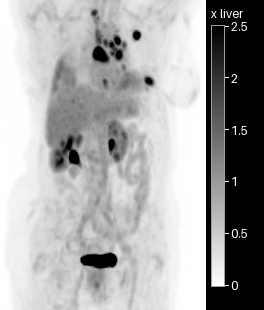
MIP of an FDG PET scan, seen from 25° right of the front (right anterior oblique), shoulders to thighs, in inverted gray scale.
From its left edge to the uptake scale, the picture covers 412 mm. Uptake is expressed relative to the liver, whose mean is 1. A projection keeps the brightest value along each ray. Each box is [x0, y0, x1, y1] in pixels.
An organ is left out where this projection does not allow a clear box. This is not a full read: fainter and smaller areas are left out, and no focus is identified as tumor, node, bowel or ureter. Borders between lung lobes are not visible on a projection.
Liver [44, 85, 139, 160]: projected value about 1.1 x the liver's mean. Left kidney, [102, 119, 130, 170], peak above 2.5 times the liver's mean, the top of the scale. Right kidney, [46, 133, 84, 180], peak above 2.5 times the liver's mean, the top of the scale. Urinary bladder [79, 252, 118, 270]: peak above 2.5 times the liver's mean, the top of the scale.
Focal uptake in the chest, left of the midline, at [131, 29, 142, 40]: peak above 2.5 times the liver's mean, the top of the scale. An area of increased uptake lies in the chest, left of the midline, covering [95, 29, 124, 60]; peak above 2.5 times the liver's mean, the top of the scale. A focus of increased uptake lies in the left lung field, in or next to the left upper lobe, at [143, 77, 154, 85]; peak above 2.5 times the liver's mean, the top of the scale. There is a focus of increased uptake in the lower neck or upper chest, right of the midline (peak uptake 2.3 times the liver's mean), at [90, 9, 98, 18]. Focal uptake in the chest, left of the midline, at [102, 78, 108, 88]: peak uptake 2.0 times the liver's mean. A focus of increased uptake lies in the chest, right of the midline, at [55, 62, 63, 80]; peak uptake 1.5 times the liver's mean.